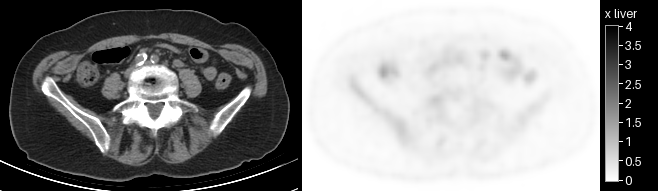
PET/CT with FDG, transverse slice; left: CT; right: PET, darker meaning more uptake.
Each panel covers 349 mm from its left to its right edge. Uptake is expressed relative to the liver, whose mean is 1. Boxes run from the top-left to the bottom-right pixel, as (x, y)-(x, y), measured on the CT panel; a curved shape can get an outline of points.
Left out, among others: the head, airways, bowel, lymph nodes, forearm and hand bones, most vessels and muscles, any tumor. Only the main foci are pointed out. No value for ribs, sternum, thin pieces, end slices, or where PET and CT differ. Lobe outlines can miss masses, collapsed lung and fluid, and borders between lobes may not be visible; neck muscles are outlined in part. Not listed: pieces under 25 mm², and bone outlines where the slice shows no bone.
Lower abdomen, at the iliac crests.
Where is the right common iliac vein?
At (125, 65)-(136, 76).
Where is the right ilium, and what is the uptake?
Outline (47, 77) (71, 104) (100, 122) (109, 138) (105, 151) (100, 149) (90, 130) (79, 119) (42, 90) (42, 84); mean uptake 0.6 times the liver's.
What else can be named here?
Left common iliac vein: (145, 62)-(150, 65)
Left psoas: (179, 69)-(200, 95); mean uptake 0.2 times the liver's
Right gluteus medius: outline (49, 99) (58, 102) (80, 121) (88, 130) (89, 136) (82, 134) (52, 108)
Right deep back muscles: (111, 124)-(151, 163); mean uptake 0.3 times the liver's
Vertebrae (parts of two levels): (131, 66)-(173, 81) and (114, 87)-(195, 133) and (134, 115)-(140, 120); mean uptake 0.5 times the liver's
Right common iliac artery: (134, 52)-(146, 65)
Left deep back muscles: (162, 123)-(207, 161); mean uptake 0.3 times the liver's
Left common iliac artery: (150, 54)-(158, 63)
Right psoas: (102, 74)-(122, 97); mean uptake 0.2 times the liver's
Left ilium: outline (246, 88) (250, 90) (248, 97) (221, 131) (215, 133) (210, 128) (216, 115); mean uptake 0.4 times the liver's